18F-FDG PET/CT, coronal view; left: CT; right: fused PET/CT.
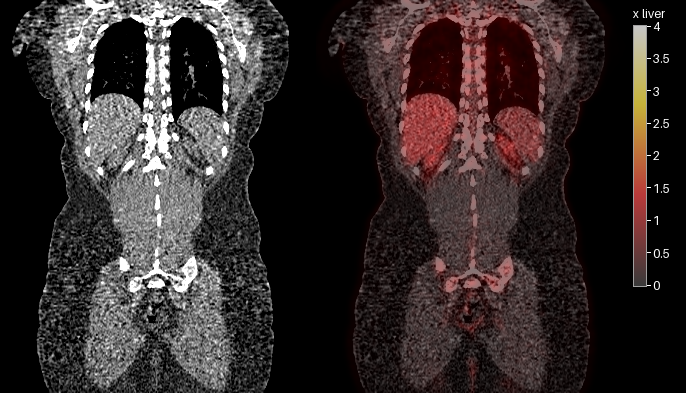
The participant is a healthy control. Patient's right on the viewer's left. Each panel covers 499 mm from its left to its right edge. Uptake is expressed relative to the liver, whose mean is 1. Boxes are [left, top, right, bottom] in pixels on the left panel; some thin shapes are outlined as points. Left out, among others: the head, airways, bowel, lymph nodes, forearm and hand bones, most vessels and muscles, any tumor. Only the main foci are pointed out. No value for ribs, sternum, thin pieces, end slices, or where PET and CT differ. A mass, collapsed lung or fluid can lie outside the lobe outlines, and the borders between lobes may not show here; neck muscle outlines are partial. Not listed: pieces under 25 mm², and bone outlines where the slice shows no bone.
The plane lies in the back part of the trunk.
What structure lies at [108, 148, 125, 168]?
Right kidney.
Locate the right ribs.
At [132, 15, 141, 21] and [96, 25, 106, 33] and [144, 31, 147, 36] and [90, 40, 95, 49] and [146, 43, 148, 50] and [87, 54, 93, 64] and [146, 56, 148, 62] and [87, 69, 92, 78] and [146, 70, 147, 77] and [85, 84, 89, 93] and [144, 84, 148, 91] and [143, 97, 148, 106] and [85, 101, 89, 112] and [143, 114, 146, 122] and [82, 122, 86, 132] and [138, 133, 143, 140] and [85, 147, 88, 156] and [124, 160, 134, 169] and [97, 167, 101, 175].
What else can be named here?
Spleen: [180, 109, 223, 168]; about 0.7 x liver
Liver: [88, 95, 139, 166]; mean uptake on this slice 1.0 times the whole liver's mean
Left kidney: outline 184,139 187,139 195,147 200,157 199,159 194,157 194,155 191,153 190,148 186,146
Vertebrae (parts of 16 levels): [155, 1, 158, 6] and [151, 10, 163, 17] and [143, 19, 154, 24] and [160, 19, 170, 25] and [149, 29, 151, 37] and [162, 31, 164, 39] and [148, 45, 153, 58] and [159, 45, 164, 56] and [148, 59, 164, 71] and [148, 72, 154, 84] and [159, 73, 165, 84] and [149, 87, 153, 94] and [161, 87, 164, 94] and [162, 100, 165, 108] and [149, 101, 152, 108] and [147, 114, 152, 125] and [161, 114, 167, 125] and [145, 129, 154, 147] and [158, 129, 170, 152] and outline 146,145 149,150 149,156 151,158 158,157 161,165 165,167 164,169 155,166 154,169 149,169 148,171 147,166 149,160 147,157 141,156 145,152 and [164, 153, 170, 159] and [143, 166, 146, 172] and [154, 175, 158, 185] and [155, 195, 158, 209] and [157, 214, 159, 225] and [155, 249, 157, 256]; about 0.6 x liver
Upper lobe of the left lung: [171, 18, 216, 49]; about 0.5 x liver
Sacrum: outline 157,258 157,269 173,276 177,274 184,279 185,288 182,291 178,291 174,288 170,279 159,272 155,272 141,279 138,289 130,291 130,280 133,277 142,277 148,271 153,270 153,264 and [147, 279, 163, 286]; about 0.7 x liver
Left scapula: outline 202,0 210,0 211,1 215,1 216,0 226,0 225,2 222,4 221,6 221,12 224,16 224,17 226,18 229,22 229,24 231,26 231,28 232,29 232,33 233,34 233,36 235,38 235,39 237,40 239,43 241,43 244,47 244,49 245,50 245,55 244,56 243,61 242,61 241,59 241,57 239,55 238,50 235,46 235,44 233,42 233,38 232,37 232,32 231,31 230,26 228,24 227,21 225,20 225,18 222,14 222,13 220,11 218,11 217,9 215,8 213,8 212,6 210,6 209,5 206,5 205,3 203,3 202,2; about 0.4 x liver
Left ribs: [172, 16, 179, 22] and [208, 25, 217, 34] and [166, 31, 170, 36] and [218, 41, 223, 50] and [165, 44, 168, 50] and [219, 54, 225, 64] and [165, 56, 167, 62] and [223, 69, 228, 78] and [165, 70, 167, 77] and [165, 84, 168, 91] and [223, 85, 228, 94] and [166, 97, 170, 106] and [223, 101, 226, 112] and [168, 114, 172, 121] and [224, 123, 228, 132] and [172, 133, 177, 140] and [223, 147, 226, 156] and [207, 167, 212, 175]
Right iliac bone: [119, 257, 128, 270]
Right paraspinal muscles: [112, 167, 156, 275] and [135, 0, 154, 14]; about 0.2 x liver
Lower lobe of the right lung: [90, 41, 145, 110]; about 0.4 x liver
Upper lobe of the right lung: [96, 19, 145, 50]; about 0.4 x liver
Right scapula: [85, 0, 111, 14] and outline 85,21 79,35 78,42 72,52 70,52 68,47 69,41 71,38 76,37 79,34 83,22; about 0.4 x liver
Lower lobe of the left lung: [170, 31, 223, 121]; about 0.4 x liver
Left iliac bone: [183, 257, 196, 286]; about 0.7 x liver
Left paraspinal muscles: [160, 160, 199, 270] and [160, 0, 177, 14]; about 0.2 x liver
Left gluteus maximus: [168, 264, 228, 388]; about 0.2 x liver
Right gluteus maximus: [85, 264, 140, 385]; about 0.1 x liver